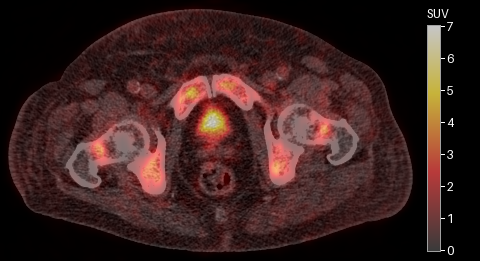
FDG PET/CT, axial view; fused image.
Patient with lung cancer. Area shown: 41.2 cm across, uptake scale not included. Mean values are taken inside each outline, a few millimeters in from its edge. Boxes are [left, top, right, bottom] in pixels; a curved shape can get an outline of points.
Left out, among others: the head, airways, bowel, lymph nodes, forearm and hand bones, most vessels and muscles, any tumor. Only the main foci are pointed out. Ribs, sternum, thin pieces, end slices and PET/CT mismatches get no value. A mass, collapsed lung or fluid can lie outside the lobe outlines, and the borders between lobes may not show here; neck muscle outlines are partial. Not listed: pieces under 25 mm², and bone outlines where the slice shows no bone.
The slice passes through the pelvis.
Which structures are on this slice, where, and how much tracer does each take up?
[{"structure": "urinary bladder", "location": "[196, 104, 230, 136]", "uptake": "peak SUV 6.9 in this picture"}, {"structure": "left femoral artery", "location": "[276, 68, 287, 80]"}, {"structure": "right femoral artery", "location": "[126, 80, 139, 93]"}, {"structure": "left femoral vein", "location": "[260, 71, 276, 87]"}, {"structure": "right femoral vein", "location": "[140, 85, 155, 97]"}, {"structure": "left gluteus maximus", "location": "[248, 163, 370, 233]", "uptake": "SUVmean 0.6"}, {"structure": "right gluteus maximus", "location": "[74, 191, 201, 236]", "uptake": "SUVmean 0.5"}, {"structure": "left iliopsoas", "location": "[288, 74, 330, 111]", "uptake": "SUVmean 0.8"}, {"structure": "right iliopsoas", "location": "[96, 92, 128, 120]", "uptake": "SUVmean 0.7"}, {"structure": "left acetabulum and ischium", "location": "[263, 115, 302, 185]", "uptake": "SUVmean 2.1"}, {"structure": "left pubic bone", "location": "[213, 74, 261, 110]", "uptake": "SUVmean 2.5"}, {"structure": "right acetabulum and ischium", "location": "[128, 128, 165, 194]", "uptake": "SUVmean 2.6"}, {"structure": "right pubic bone", "location": "[170, 77, 209, 119]", "uptake": "SUVmean 2.9"}, {"structure": "left femur", "location": "[277, 102, 358, 164]", "uptake": "SUVmean 1.0"}, {"structure": "right femur", "location": "[66, 119, 149, 187]", "uptake": "SUVmean 0.9"}]